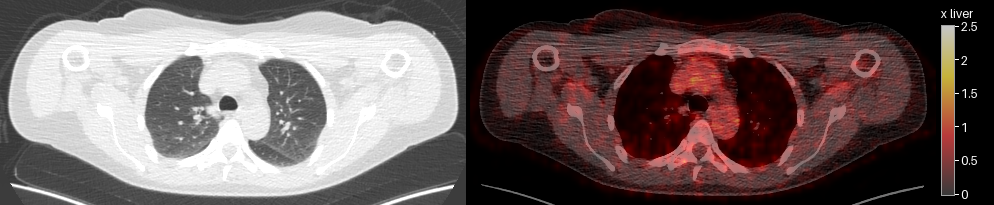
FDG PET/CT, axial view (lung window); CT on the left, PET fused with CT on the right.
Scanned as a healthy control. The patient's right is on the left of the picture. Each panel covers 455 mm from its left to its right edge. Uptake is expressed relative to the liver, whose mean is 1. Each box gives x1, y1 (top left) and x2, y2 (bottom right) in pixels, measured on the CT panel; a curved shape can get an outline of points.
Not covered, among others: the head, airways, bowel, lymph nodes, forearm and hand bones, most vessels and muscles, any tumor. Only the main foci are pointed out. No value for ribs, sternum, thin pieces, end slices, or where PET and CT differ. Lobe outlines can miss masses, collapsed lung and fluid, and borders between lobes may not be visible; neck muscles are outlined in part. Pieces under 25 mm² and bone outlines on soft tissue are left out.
The slice passes through the chest.
The left lower lobe is at x1=249 y1=140 x2=297 y2=165. The left upper lobe is at x1=258 y1=61 x2=326 y2=162, mean uptake 0.2 times the liver's. The right upper lobe is at x1=146 y1=58 x2=223 y2=157, mean uptake 0.2 times the liver's. Aorta x1=242 y1=103 x2=269 y2=137 and x1=221 y1=66 x2=251 y2=91: mean uptake 0.8 times the liver's. Left deep back muscles x1=231 y1=164 x2=257 y2=181: mean uptake 0.3 times the liver's. Right deep back muscles x1=197 y1=164 x2=222 y2=180: mean uptake 0.3 times the liver's. Left humerus x1=381 y1=49 x2=410 y2=77: mean uptake 0.4 times the liver's. The right humerus is at x1=62 y1=45 x2=89 y2=70, mean uptake 0.3 times the liver's. Left scapula at outline 371,105 375,107 373,115 360,124 347,152 318,173 319,167 334,160 346,150 353,137 361,110. Right scapula at outline 98,104 110,107 119,145 127,154 143,165 142,170 118,147 110,122 98,112. The sternum is at x1=206 y1=38 x2=260 y2=55. The vertebrae (parts of two levels) are at x1=217 y1=121 x2=242 y2=143 and x1=198 y1=144 x2=225 y2=169 and x1=231 y1=149 x2=256 y2=171 and x1=223 y1=166 x2=230 y2=178. The right ribs are at x1=185 y1=44 x2=194 y2=54 and x1=144 y1=65 x2=162 y2=88 and x1=138 y1=115 x2=143 y2=129 and x1=178 y1=140 x2=216 y2=165 and x1=146 y1=146 x2=156 y2=161. Left ribs: x1=272 y1=47 x2=282 y2=57 and x1=306 y1=64 x2=324 y2=84 and x1=328 y1=110 x2=333 y2=124 and x1=242 y1=142 x2=278 y2=172 and x1=309 y1=147 x2=322 y2=165.